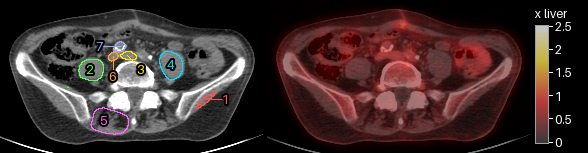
18F-FDG PET/CT, axial slice; left: CT; right: fused PET/CT.
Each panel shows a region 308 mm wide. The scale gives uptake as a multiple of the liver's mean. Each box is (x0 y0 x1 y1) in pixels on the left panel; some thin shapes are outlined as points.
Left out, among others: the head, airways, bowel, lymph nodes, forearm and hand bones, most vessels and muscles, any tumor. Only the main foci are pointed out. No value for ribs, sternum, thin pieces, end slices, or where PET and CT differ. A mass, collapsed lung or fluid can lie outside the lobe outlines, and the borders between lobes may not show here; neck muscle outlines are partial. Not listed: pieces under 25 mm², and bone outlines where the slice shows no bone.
Level of the iliac crests.
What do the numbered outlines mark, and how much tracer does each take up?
1: left gluteus medius
2: right psoas, mean uptake 0.3 times the liver's
3: left common iliac vein
4: left psoas, mean uptake 0.3 times the liver's
5: right deep back muscles, mean uptake 0.3 times the liver's
6: right common iliac vein
7: right common iliac artery
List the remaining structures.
Left common iliac artery: (136 49 152 60)
Left deep back muscles: (140 110 174 132); mean uptake 0.3 times the liver's
Right gluteus medius: outline 35,82 42,83 57,93 70,107 71,114 68,116 60,111; mean uptake 0.3 times the liver's
Left ilium: outline 237,61 243,62 243,68 236,78 202,95 185,118 177,115 176,111 184,93 195,91 214,81; mean uptake 0.4 times the liver's
Right ilium: outline 19,53 27,55 38,72 50,82 82,96 89,118 79,121 69,103 53,88 23,75 16,65; mean uptake 0.5 times the liver's
Sacrum: (90 93 104 101) and (162 91 174 99)
Vertebra: (112 61 153 87) and (114 97 129 110) and (140 97 155 109); mean uptake 0.6 times the liver's